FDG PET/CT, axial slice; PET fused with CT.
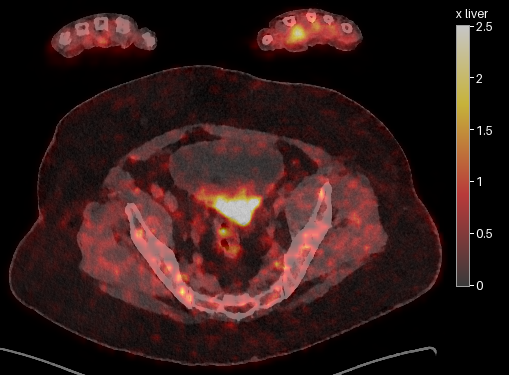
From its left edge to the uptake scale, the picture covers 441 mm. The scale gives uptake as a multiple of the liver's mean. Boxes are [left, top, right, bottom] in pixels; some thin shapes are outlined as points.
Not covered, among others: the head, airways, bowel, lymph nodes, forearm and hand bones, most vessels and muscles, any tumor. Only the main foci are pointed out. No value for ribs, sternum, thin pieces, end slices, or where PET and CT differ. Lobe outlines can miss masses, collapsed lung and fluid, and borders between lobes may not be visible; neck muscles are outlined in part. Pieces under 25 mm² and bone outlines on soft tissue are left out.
Pelvis.
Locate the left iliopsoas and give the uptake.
At [284, 167, 332, 229]; mean uptake 0.3 times the liver's.
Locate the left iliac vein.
At [274, 197, 283, 213].
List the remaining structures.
Right iliac vein: [164, 193, 176, 210]
Left gluteus minimus: [328, 182, 355, 236]; mean uptake 0.4 times the liver's
Right gluteus maximus: outline 100,285 124,288 180,308 193,314 193,320 174,320 164,313 120,300 100,290; mean uptake 0.3 times the liver's
Left gluteus maximus: outline 356,262 357,269 340,283 306,303 291,304 334,271; mean uptake 0.3 times the liver's
Sacrum: outline 280,278 284,298 270,307 255,309 253,314 239,320 224,312 208,314 200,311 192,306 189,297 191,290 220,301 226,295 254,298 270,290; mean uptake 0.7 times the liver's
Right iliac artery: [151, 185, 161, 196]
Right iliopsoas: [120, 187, 172, 241]; mean uptake 0.4 times the liver's
Left gluteus medius: [313, 185, 381, 275]; mean uptake 0.5 times the liver's
Right ilium: outline 131,203 135,204 151,234 173,253 187,287 188,303 177,300 134,245 125,212 125,207; mean uptake 0.6 times the liver's
Left ilium: outline 324,183 331,186 330,226 299,284 286,298 281,278 285,272 286,255 295,236 314,212; mean uptake 0.6 times the liver's
Left iliac artery: [279, 191, 284, 203]
Urinary bladder: [172, 142, 282, 215]; peak above 2.5 times the liver's mean, the top of the scale
Right gluteus medius: [80, 214, 161, 292]; mean uptake 0.5 times the liver's
Right gluteus minimus: outline 110,207 118,207 123,211 127,232 143,263 117,238 108,218; mean uptake 0.4 times the liver's
On PET there is increased uptake at [215, 198, 258, 224], in or next to the urinary bladder (peak above 2.5 times the liver's mean, the top of the scale).
There is a focus of increased uptake in or next to an arm or hand (peak uptake 2.3 times the liver's mean), at [295, 29, 301, 36].